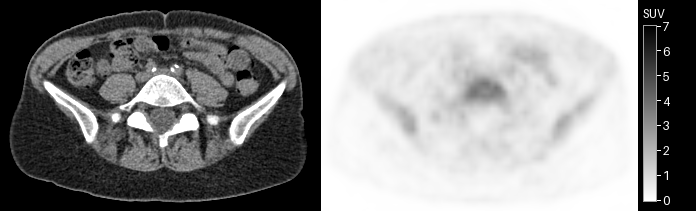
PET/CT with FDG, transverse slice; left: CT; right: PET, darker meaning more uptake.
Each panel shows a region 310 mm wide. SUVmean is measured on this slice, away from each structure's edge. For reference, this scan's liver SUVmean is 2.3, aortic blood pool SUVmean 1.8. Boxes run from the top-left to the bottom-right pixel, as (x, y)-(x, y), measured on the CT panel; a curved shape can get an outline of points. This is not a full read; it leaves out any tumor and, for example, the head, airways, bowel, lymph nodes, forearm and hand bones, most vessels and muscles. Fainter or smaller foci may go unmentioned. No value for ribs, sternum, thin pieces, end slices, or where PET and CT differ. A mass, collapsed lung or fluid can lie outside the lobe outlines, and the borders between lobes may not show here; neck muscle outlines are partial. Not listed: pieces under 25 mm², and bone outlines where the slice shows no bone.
Level of the iliac crests.
Left common iliac artery at (171, 64)-(182, 75). The right common iliac artery is at (145, 61)-(156, 72). Left iliac vein at (155, 67)-(176, 75). The right iliac vein is at (135, 72)-(148, 81). The left deep back muscles are at (171, 135)-(222, 169), SUVmean about 0.8. Right deep back muscles (100, 127)-(158, 169): SUVmean about 0.6. Right gluteus medius: (58, 105)-(73, 118). The left psoas is at (188, 72)-(225, 103), SUVmean about 0.9. Right psoas, (100, 73)-(134, 101), SUVmean about 0.9. Left ilium, outline (283, 81) (284, 89) (275, 103) (251, 122) (241, 143) (232, 143) (229, 127) (235, 116) (256, 104), SUVmean about 1.7. The right ilium is at outline (43, 81) (50, 82) (93, 113) (98, 131) (91, 143) (86, 140) (74, 113) (52, 97), SUVmean about 1.9. Sacrum: (206, 115)-(218, 124) and (111, 113)-(121, 121). Vertebra (120, 75)-(198, 109) and (132, 118)-(151, 131) and (160, 119)-(194, 146): SUVmean about 3.1.